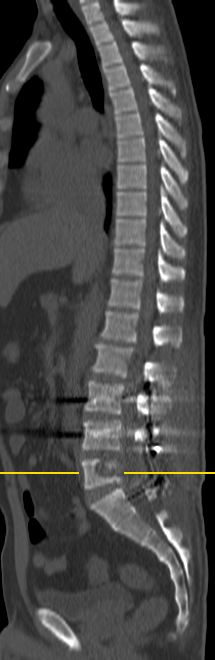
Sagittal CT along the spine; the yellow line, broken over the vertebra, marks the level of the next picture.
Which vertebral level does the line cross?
Level: L5.
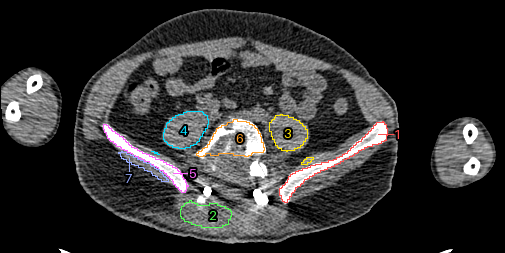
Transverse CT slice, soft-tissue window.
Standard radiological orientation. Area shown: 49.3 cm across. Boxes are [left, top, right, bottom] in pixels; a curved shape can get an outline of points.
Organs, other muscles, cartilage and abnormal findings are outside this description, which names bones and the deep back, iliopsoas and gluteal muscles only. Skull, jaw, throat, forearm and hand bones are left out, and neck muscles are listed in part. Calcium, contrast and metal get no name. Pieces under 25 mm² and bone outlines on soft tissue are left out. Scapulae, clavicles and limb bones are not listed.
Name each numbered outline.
1: left pelvic bone
2: right paraspinal muscles
3: left psoas and iliacus
4: right psoas muscle
5: right pelvic bone
6: L5
7: right gluteus medius
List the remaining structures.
Left paraspinal muscles: [240, 209, 280, 230]
Left gluteus medius: outline 366,148 376,151 362,167 314,195 298,198 297,191 303,183